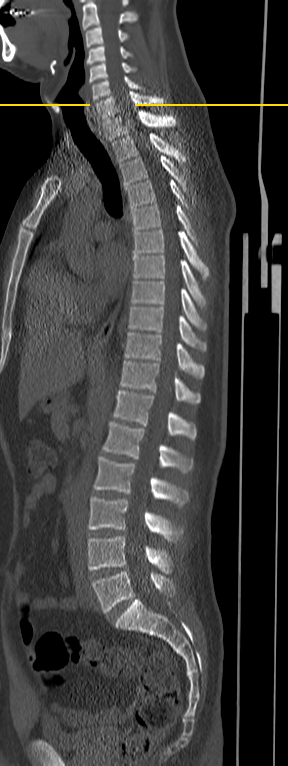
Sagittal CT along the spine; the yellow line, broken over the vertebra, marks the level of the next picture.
The slice is at C7.
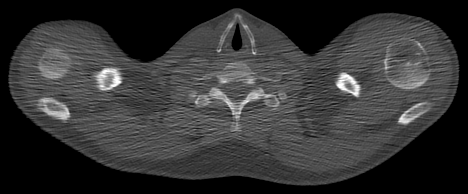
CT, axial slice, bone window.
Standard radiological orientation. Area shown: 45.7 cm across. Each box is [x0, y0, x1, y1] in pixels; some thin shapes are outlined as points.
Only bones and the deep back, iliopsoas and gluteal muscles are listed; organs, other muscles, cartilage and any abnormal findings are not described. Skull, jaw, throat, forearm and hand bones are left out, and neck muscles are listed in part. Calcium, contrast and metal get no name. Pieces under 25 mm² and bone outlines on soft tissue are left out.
C7 vertebra at [209, 62, 270, 83] and outline 211,88 217,88 232,102 241,102 251,92 261,92 262,95 259,96 261,98 249,100 235,120 231,108 225,101 209,95 and [197, 76, 210, 80]. The part of T1 is at [257, 88, 279, 106] and [195, 95, 210, 106]. The left 1st rib is at [278, 92, 286, 99]. The right 1st rib is at [190, 92, 195, 97]. Left clavicle at [336, 72, 364, 97]. Right clavicle: [79, 67, 122, 90]. The left humerus is at [382, 37, 430, 90]. Right humerus at [36, 42, 73, 84]. Left scapula: [398, 101, 430, 125] and [370, 87, 387, 95]. Right scapula at [38, 91, 69, 121]. Left deep back muscles (part): [243, 107, 270, 140]. The right deep back muscles (part) are at [200, 105, 227, 135].